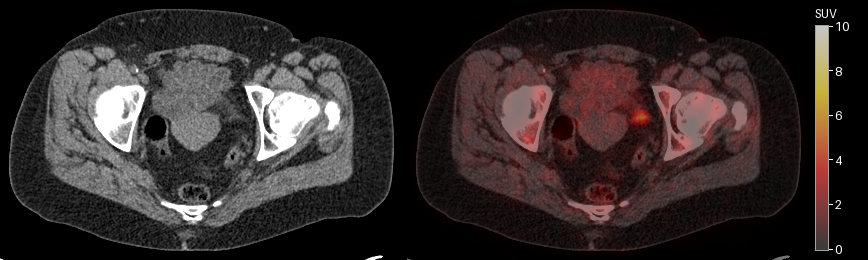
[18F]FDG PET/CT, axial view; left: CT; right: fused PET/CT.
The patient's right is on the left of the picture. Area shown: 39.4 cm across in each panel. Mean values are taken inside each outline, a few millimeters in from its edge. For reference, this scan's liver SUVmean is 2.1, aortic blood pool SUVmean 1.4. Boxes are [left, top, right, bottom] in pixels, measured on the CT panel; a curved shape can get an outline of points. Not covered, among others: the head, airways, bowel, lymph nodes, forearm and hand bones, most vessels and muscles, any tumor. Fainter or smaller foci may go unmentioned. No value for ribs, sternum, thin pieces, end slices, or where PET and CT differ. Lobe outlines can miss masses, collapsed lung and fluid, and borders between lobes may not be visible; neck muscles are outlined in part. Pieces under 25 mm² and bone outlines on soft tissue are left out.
The slice passes through the pelvis.
| Structure | Location | Uptake |
|---|---|---|
| bladder | [209, 83, 226, 103] and [229, 106, 241, 119] | - |
| left femoral artery | [264, 67, 270, 72] | - |
| right external iliac or femoral artery | [130, 66, 138, 72] | - |
| left femoral vein | [254, 69, 266, 81] | - |
| right external iliac or femoral vein | [138, 72, 147, 83] | - |
| left gluteus maximus | outline 342,141 349,142 350,146 350,169 344,177 295,189 235,217 216,217 218,210 234,193 256,179 324,158 | mean SUV 0.5 |
| right gluteus maximus | outline 51,135 68,155 100,164 129,178 166,210 167,217 151,217 132,206 73,185 57,175 45,149 | mean SUV 0.7 |
| left gluteus medius | [327, 139, 332, 148] | - |
| right gluteus medius | [51, 66, 84, 151] | mean SUV 0.7 |
| right gluteus minimus | outline 77,93 83,96 84,108 93,125 100,132 103,138 101,140 97,140 87,131 77,115 74,106 74,96 | mean SUV 0.8 |
| left iliopsoas muscle | [271, 70, 306, 91] | mean SUV 1.0 |
| right iliopsoas muscle | [107, 59, 132, 83] | mean SUV 0.8 |
| left pelvic bone around the acetabulum | outline 245,86 260,86 274,93 274,100 270,99 272,103 264,106 264,121 295,139 292,145 261,160 256,158 261,149 261,127 | mean SUV 1.7 |
| right iliac bone and acetabulum | [96, 86, 146, 151] | mean SUV 1.6 |
| sacrum | [162, 201, 206, 220] and [213, 201, 220, 206] | - |
| left femur | [268, 92, 340, 137] | mean SUV 1.2 |
| right femur | [94, 88, 123, 120] | - |